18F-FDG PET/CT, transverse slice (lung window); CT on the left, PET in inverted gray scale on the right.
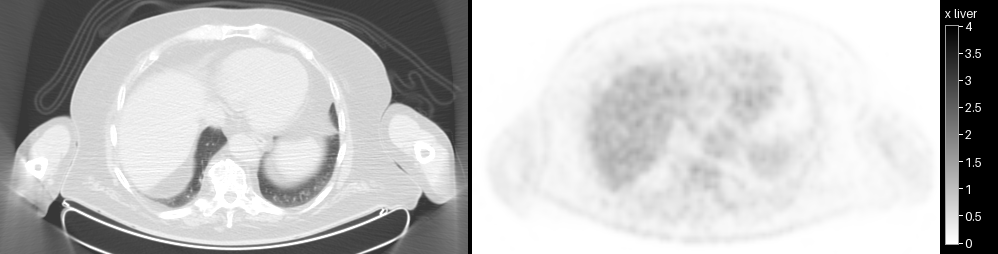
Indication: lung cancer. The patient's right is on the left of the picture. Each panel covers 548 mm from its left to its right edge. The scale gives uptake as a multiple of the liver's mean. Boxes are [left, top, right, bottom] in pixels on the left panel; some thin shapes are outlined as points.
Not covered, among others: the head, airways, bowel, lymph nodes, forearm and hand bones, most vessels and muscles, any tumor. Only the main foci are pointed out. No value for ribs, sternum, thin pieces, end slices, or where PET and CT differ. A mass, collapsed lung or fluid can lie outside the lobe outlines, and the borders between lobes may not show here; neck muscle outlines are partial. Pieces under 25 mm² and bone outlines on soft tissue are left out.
Lower chest and upper abdomen.
The liver is at [119, 71, 205, 188], mean uptake on this slice 1.0 times the whole liver's mean. Left lower lobe outline 336,133 339,147 334,168 329,180 315,196 302,204 287,207 276,205 263,196 257,176 260,160 263,160 268,178 277,185 295,185 317,172 324,159 325,140 and [335, 125, 338, 129]: mean uptake 0.3 times the liver's. The right lower lobe is at outline 208,126 220,129 226,141 212,154 203,169 202,178 198,179 200,188 182,206 163,205 157,199 169,199 177,195 192,179 198,139, mean uptake 0.4 times the liver's. The left upper lobe is at [329, 103, 338, 125]. The spleen is at [276, 137, 319, 177]. Myocardium, outline 285,58 295,60 304,68 308,79 307,92 299,109 289,121 277,129 263,130 246,117 242,101 259,74, mean uptake 0.6 times the liver's. Left ventricle, [255, 66, 299, 119], mean uptake 0.8 times the liver's. Right ventricle, [211, 48, 285, 104], mean uptake 0.5 times the liver's. Aorta, [230, 134, 258, 162], mean uptake 0.8 times the liver's. Inferior vena cava: [198, 103, 224, 124]. Left deep back muscles [234, 211, 275, 225]: mean uptake 0.2 times the liver's. Right deep back muscles, [188, 212, 224, 226], mean uptake 0.3 times the liver's. Left humerus, [415, 142, 434, 162], mean uptake 0.3 times the liver's. The right humerus is at [26, 157, 46, 177]. Sternum: [223, 26, 255, 37]. The vertebrae (parts of two levels) are at [202, 160, 258, 215] and [227, 211, 232, 226], mean uptake 0.8 times the liver's. The right ribs are at [118, 86, 124, 108] and [111, 125, 115, 145] and [115, 168, 130, 192] and [196, 200, 205, 206] and [160, 208, 190, 218]. Left ribs at [330, 79, 338, 99] and [339, 112, 344, 131] and [338, 144, 345, 165] and [301, 186, 331, 212] and [252, 195, 283, 213].